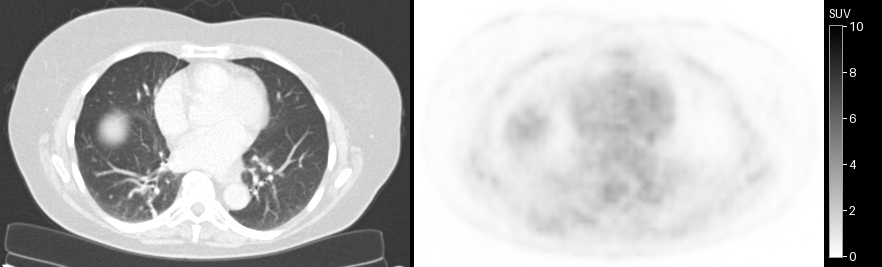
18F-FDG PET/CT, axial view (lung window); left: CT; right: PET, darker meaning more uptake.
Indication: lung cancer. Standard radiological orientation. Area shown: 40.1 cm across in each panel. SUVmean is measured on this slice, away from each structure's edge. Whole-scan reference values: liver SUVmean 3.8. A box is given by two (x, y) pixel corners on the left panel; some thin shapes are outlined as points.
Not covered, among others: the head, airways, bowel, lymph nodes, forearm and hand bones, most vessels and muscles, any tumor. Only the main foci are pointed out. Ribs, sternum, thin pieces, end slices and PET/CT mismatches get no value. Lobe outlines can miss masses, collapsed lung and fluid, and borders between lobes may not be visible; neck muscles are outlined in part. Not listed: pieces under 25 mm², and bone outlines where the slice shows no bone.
Chest.
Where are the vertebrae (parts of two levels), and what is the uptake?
At (167, 173)-(226, 228) and (193, 225)-(199, 239); mean SUV 2.5.
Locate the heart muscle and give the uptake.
Outline (238, 77) (256, 83) (265, 102) (262, 124) (248, 139) (243, 139) (243, 135) (255, 111) (248, 91) (238, 91) (226, 107) (210, 105) (221, 89) (232, 78); mean SUV 2.3, below the liver.
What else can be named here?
Right ventricle: (178, 65)-(232, 102); mean SUV 2.2, below the liver
Middle lobe of the right lung: (80, 52)-(188, 137); mean SUV 0.7, well below the liver
Right atrium: (153, 80)-(188, 139); mean SUV 2.1, below the liver
Lower lobe of the right lung: (75, 115)-(183, 222); mean SUV 1.0, well below the liver
Right paraspinal muscles: (153, 223)-(191, 239); mean SUV 1.1
Aorta: (224, 183)-(248, 208) and (189, 108)-(209, 124); mean SUV 2.4, below the liver
Right scapula: (53, 155)-(68, 180)
Left scapula: (335, 169)-(350, 186)
Right ribs: (115, 48)-(139, 59) and (83, 75)-(95, 93) and (67, 122)-(74, 145) and (73, 165)-(83, 193) and outline (180, 198) (181, 205) (164, 223) (156, 227) (124, 231) (109, 221) (112, 219) (127, 225) (139, 225) (159, 217)
Left paraspinal muscles: (201, 225)-(239, 244); mean SUV 1.1
Left ventricle: (209, 91)-(254, 134); mean SUV 2.6, below the liver
Upper lobe of the left lung: outline (249, 57) (263, 58) (296, 75) (322, 114) (287, 121) (253, 142) (267, 124) (269, 105) (260, 77) (249, 68) (232, 62); mean SUV 0.4, well below the liver
Left atrium: (177, 126)-(242, 170); mean SUV 2.4, below the liver
Lower lobe of the left lung: (229, 115)-(328, 230); mean SUV 0.8, well below the liver
Left ribs: (266, 52)-(296, 73) and (315, 95)-(328, 119) and (329, 145)-(334, 168) and (309, 189)-(322, 211) and outline (216, 201) (241, 226) (252, 231) (279, 231) (279, 233) (271, 238) (253, 238) (233, 230) (216, 210)
Sternum: (189, 46)-(222, 56)